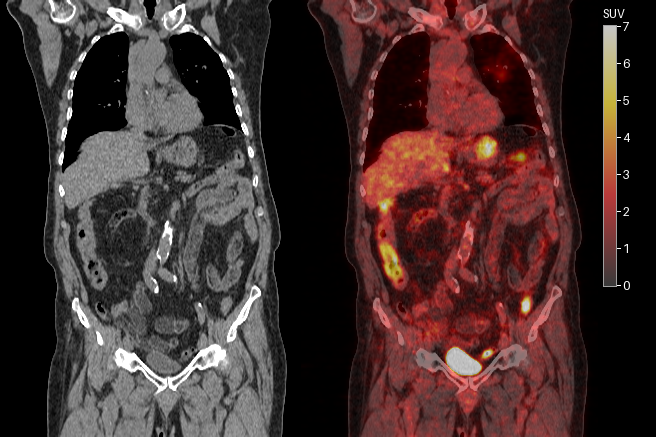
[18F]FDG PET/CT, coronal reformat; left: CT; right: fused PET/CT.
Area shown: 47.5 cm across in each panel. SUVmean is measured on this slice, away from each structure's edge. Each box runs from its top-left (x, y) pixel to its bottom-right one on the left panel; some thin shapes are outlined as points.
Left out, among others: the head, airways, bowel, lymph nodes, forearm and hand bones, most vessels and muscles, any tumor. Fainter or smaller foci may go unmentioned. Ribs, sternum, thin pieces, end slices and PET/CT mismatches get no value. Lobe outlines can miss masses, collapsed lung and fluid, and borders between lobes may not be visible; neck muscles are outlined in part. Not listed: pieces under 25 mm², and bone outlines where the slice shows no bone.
The plane lies in the middle of the trunk.
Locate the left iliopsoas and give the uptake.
Outline (246, 294) (247, 301) (235, 320) (228, 326) (223, 340) (209, 340) (207, 319) (215, 321) (226, 317) and (229, 362) to (242, 389); SUVmean about 1.4.
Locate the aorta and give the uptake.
At (138, 41) to (165, 102) and (157, 221) to (172, 256); SUVmean about 1.7, below the liver.
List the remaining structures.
Left femur: (220, 351) to (227, 365)
Right humerus: (48, 0) to (74, 22); SUVmean about 0.9
Left lower lobe: (204, 107) to (240, 128); SUVmean about 0.4, well below the liver
Pulmonary artery: (154, 68) to (169, 83); SUVmean about 2.0, below the liver
Right lower lobe: outline (81, 116) (105, 116) (125, 125) (116, 130) (98, 130) (83, 138) (76, 148) (73, 160) (62, 168) (63, 156) (65, 155) (65, 137) (69, 122) (71, 118) (80, 118); SUVmean about 0.5, well below the liver
Right middle lobe: (72, 90) to (125, 123); SUVmean about 0.5, well below the liver
Right acetabulum and pubic bone: outline (119, 347) (127, 353) (136, 354) (152, 373) (155, 373) (161, 379) (165, 379) (165, 387) (156, 393) (156, 384) (151, 382) (142, 370) (139, 368) (137, 370) (128, 370) (127, 368) (119, 367) (114, 359) (115, 351); SUVmean about 1.0
Right clavicle: (107, 8) to (140, 29); SUVmean about 1.7
Right upper lobe: (73, 32) to (127, 95); SUVmean about 0.5, well below the liver
Inferior vena cava: (130, 128) to (144, 138) and (147, 248) to (155, 263)
Left gluteus minimus: (244, 304) to (258, 352); SUVmean about 1.1
Right ilium: outline (74, 296) (78, 298) (78, 305) (84, 313) (89, 327) (86, 327) (79, 320) (77, 311) (72, 307) and (96, 332) to (102, 344); SUVmean about 1.6
Right ribs: (107, 24) to (122, 33) and (91, 36) to (98, 44) and (79, 53) to (85, 61) and (70, 71) to (76, 80) and (67, 90) to (72, 98) and (67, 107) to (71, 119) and (62, 128) to (66, 140) and (59, 154) to (62, 164) and (59, 186) to (62, 194)
Myocardium: outline (177, 92) (186, 92) (196, 99) (201, 114) (200, 121) (196, 127) (190, 130) (168, 132) (161, 128) (160, 124) (170, 128) (179, 128) (189, 124) (194, 117) (193, 107) (186, 98) (170, 98); SUVmean about 1.7, below the liver
Left ventricle: (160, 99) to (193, 127); SUVmean about 1.8, below the liver
Right atrium: (126, 92) to (153, 128); SUVmean about 1.5, below the liver
Left external iliac or femoral artery: (201, 332) to (206, 340)
Left iliac artery: (194, 302) to (203, 323)
Left external iliac or femoral vein: (197, 339) to (204, 348)
Left ilium: outline (252, 285) (258, 287) (259, 295) (252, 300) (244, 320) (237, 324) (233, 340) (227, 342) (227, 332) (245, 307); SUVmean about 1.5
Left atrium: (154, 101) to (167, 121)
Right external iliac artery: (123, 336) to (128, 342)
Urinary bladder: (146, 351) to (180, 372); peak over SUV 7, where the scale ends
Pancreas: (177, 171) to (190, 181) and (140, 186) to (147, 203); SUVmean about 2.3, below the liver
Portal and splenic vein: (174, 174) to (179, 179)
Left thyroid lobe: (154, 6) to (161, 18)
Right iliopsoas: (89, 313) to (120, 357) and (88, 362) to (106, 389); SUVmean about 1.5
Liver: (62, 131) to (157, 209) and (161, 139) to (167, 142); SUVmean about 2.9
Left upper lobe: (170, 34) to (233, 113); SUVmean about 0.7, well below the liver
Left ribs: (182, 24) to (197, 33) and (203, 36) to (210, 44) and (220, 54) to (225, 63) and (227, 69) to (233, 78) and (232, 88) to (236, 97) and (235, 105) to (241, 115) and (241, 122) to (247, 134) and (248, 146) to (252, 157) and (253, 174) to (257, 185)
Left acetabulum and pubic bone: outline (212, 343) (216, 343) (222, 349) (216, 365) (193, 368) (186, 378) (176, 386) (175, 391) (170, 389) (168, 387) (168, 379) (181, 373) (201, 349); SUVmean about 1.0
Right iliac artery: (143, 268) to (157, 292); SUVmean about 1.9, below the liver
Left common iliac artery: (158, 255) to (176, 280); SUVmean about 1.6, below the liver
Stomach: (162, 137) to (197, 166); SUVmean about 3.7; within 1 cm of its outline or inside it: peak over SUV 7, where the scale ends
Right thyroid lobe: (141, 9) to (145, 16)
Right external iliac or femoral vein: (124, 339) to (133, 350)
Left gluteus medius: (258, 323) to (264, 342)
Left clavicle: (163, 4) to (184, 29); SUVmean about 1.9
Focal uptake in the lower chest or upper abdomen, left of the midline, at (216, 154) to (222, 158): peak SUV 6.1 in this picture.
There is increased uptake outside the named organs at (79, 246) to (99, 277) and (220, 298) to (228, 312) (brightest of these: peak over SUV 7, where the scale ends). Uptake is also increased at (78, 199) to (88, 211) and (181, 349) to (190, 357) (brightest of these: peak over SUV 7, where the scale ends).